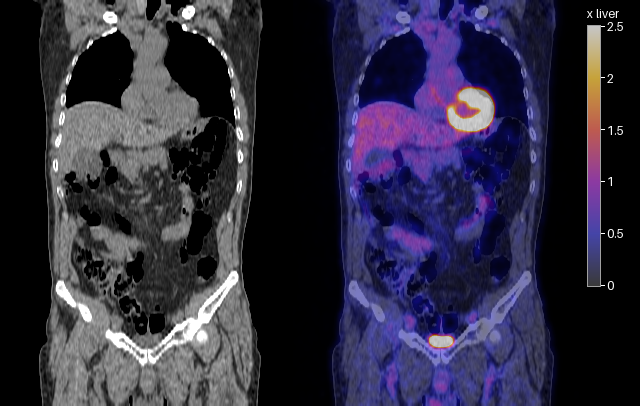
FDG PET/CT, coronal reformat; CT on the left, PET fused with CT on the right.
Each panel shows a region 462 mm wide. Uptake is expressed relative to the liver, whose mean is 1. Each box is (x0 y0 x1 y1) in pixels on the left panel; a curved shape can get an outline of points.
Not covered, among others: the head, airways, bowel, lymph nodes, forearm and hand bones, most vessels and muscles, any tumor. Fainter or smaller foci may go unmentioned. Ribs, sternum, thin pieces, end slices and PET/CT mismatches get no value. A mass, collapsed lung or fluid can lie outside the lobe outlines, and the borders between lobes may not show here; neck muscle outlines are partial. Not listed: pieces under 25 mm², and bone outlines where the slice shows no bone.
The plane lies in the middle of the trunk.
Bladder, (134 337 161 346), peak above the display maximum of 2.5 x liver. The gallbladder is at (72 150 101 177), about 0.6 x liver. The liver is at (59 103 171 177), here 1.0 times the whole liver's mean. Lower lobe of the left lung: (215 109 234 124). The middle lobe of the right lung is at (66 84 126 105), about 0.2 x liver. The upper lobe of the left lung is at (164 22 232 115), about 0.2 x liver. The upper lobe of the right lung is at (69 31 132 86), about 0.2 x liver. The pancreas is at (120 156 145 180) and (143 147 167 171), about 0.7 x liver. The stomach with its contents is at (181 119 205 140), about 0.8 x liver; in or next to it: peak above the display maximum of 2.5 x liver. Left lobe of the thyroid at (160 0 164 8). Right lobe of the thyroid: (138 0 145 15). Heart muscle outline 171,91 184,91 185,94 191,94 197,100 198,111 196,118 191,124 186,124 185,127 163,127 162,124 157,124 155,121 153,109 156,109 163,122 186,122 191,115 192,103 190,100 186,99 185,96 168,96: peak above the display maximum of 2.5 x liver. The right atrium is at (121 84 150 118), about 0.7 x liver. Left ventricle, (154 94 191 121), about 1.9 x liver. The aorta is at (135 34 166 99), about 0.7 x liver. The left iliac artery is at (178 309 183 318). Right external iliac artery at (111 312 116 318). Left external iliac or femoral vein: (173 315 181 324). The right external iliac or femoral vein is at (112 319 120 330). Portal or splenic vein at outline 130,150 132,153 142,153 143,156 148,156 149,159 157,159 156,165 151,165 151,162 146,161 145,158 137,158 136,155 128,155 and (113 134 120 140). Pulmonary artery (154 66 169 83): about 0.7 x liver. Left gluteus minimus at (219 287 235 324). Left iliopsoas muscle outline 220,281 221,286 218,287 216,293 209,296 199,306 193,318 187,318 185,309 189,300 195,294 198,294 199,290 207,290 208,287 213,287 214,284 219,284 and (199 340 217 361): about 0.2 x liver. Right iliopsoas muscle (74 294 109 358): about 0.3 x liver. Left iliac bone, acetabulum and pubis outline 230,272 236,272 237,280 229,287 208,321 198,321 191,339 186,339 185,343 173,343 172,346 168,346 156,361 151,364 148,350 153,350 154,347 161,344 162,340 171,333 176,325 182,325 187,319 194,319 197,322 200,309 206,300 213,297 217,290 223,286: about 0.3 x liver. Right pubis outline 107,331 110,331 111,334 124,334 125,337 129,337 135,347 145,350 146,361 144,364 141,364 128,349 116,346 113,340 107,336: about 0.4 x liver. Right iliac bone at (56 281 74 305). Right pelvic bone at (79 306 90 321). Left clavicle at (183 6 194 18). Right clavicle at (104 12 115 24). Left femur at (196 328 206 343). The right ribs are at (102 28 115 36) and (87 41 91 49) and (72 56 77 65) and (66 75 70 83) and (61 94 65 105) and (59 112 63 124) and (56 134 60 146) and (53 159 57 171) and (57 187 62 196). The left ribs are at (182 25 195 33) and (208 37 213 46) and (221 50 226 58) and (228 69 232 77) and (230 87 234 99) and (234 109 239 118) and (237 128 242 140) and (238 150 242 161) and (237 181 240 193).